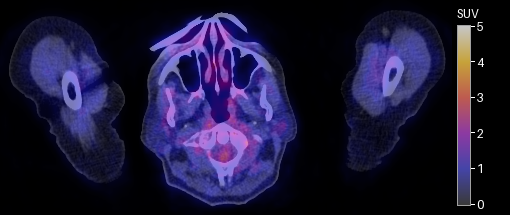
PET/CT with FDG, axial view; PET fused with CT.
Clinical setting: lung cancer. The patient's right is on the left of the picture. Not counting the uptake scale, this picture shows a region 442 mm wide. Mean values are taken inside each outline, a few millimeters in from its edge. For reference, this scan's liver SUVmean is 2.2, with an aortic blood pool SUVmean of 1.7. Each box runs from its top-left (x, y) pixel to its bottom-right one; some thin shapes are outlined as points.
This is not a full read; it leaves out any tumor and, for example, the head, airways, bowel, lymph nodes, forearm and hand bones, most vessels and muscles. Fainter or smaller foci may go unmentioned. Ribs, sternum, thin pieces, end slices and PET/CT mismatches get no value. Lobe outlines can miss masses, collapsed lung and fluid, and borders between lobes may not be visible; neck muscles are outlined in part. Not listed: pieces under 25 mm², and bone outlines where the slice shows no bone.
Level of the upper cervical spine.
Structures:
- Left humerus: (383, 55) to (402, 96); SUVmean 0.9
- Right humerus: (62, 70) to (81, 110); SUVmean 0.8
- Cervical vertebrae (parts of two levels): (184, 124) to (246, 147) and (218, 130) to (227, 143) and (253, 134) to (261, 141) and outline (238, 147) (244, 147) (241, 150) (240, 158) (233, 165) (232, 173) (223, 176) (223, 184) (221, 184) (218, 170) (211, 160) (226, 164) (238, 155); SUVmean 1.7